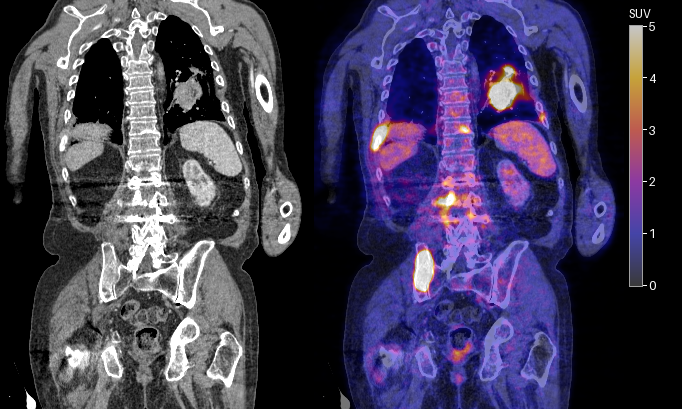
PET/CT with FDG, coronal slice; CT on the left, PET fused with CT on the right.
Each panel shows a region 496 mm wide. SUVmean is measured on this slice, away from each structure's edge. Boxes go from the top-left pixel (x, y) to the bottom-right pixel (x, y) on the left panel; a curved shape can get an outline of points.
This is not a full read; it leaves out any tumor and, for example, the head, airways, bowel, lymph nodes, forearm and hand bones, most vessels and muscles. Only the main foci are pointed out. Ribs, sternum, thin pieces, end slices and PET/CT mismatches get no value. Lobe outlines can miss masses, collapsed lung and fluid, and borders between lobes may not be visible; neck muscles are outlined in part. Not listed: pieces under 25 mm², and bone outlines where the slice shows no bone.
The plane lies in the back part of the trunk.
Left kidney, (182, 159) to (215, 205), SUVmean 2.0. Liver (65, 123) to (107, 170): SUVmean 2.4. Left lower lobe, outline (206, 94) (212, 103) (214, 101) (219, 102) (217, 110) (221, 112) (224, 120) (192, 118) (191, 115) (187, 115) (189, 121) (187, 122) (172, 129) (166, 125) (164, 114) (173, 108) (175, 104) (181, 109) (180, 112) (186, 116) (186, 113) (193, 108) (197, 111) (199, 110) (200, 105) (198, 103) (199, 101) (201, 103) (204, 102) (201, 98) (203, 95) (205, 98) and outline (164, 63) (172, 63) (188, 69) (187, 73) (182, 72) (180, 68) (174, 69) (174, 73) (172, 74) (174, 78) (170, 77) (168, 82) (169, 95) (172, 97) (167, 104) (168, 83) and (164, 136) to (166, 142) and (200, 78) to (205, 83) and (178, 76) to (183, 80), SUVmean 0.5. The right lower lobe is at (72, 38) to (122, 125), SUVmean 0.7. Left upper lobe, (155, 16) to (212, 72), SUVmean 0.6. Spleen, (179, 121) to (241, 175), SUVmean 2.4. The aorta is at (157, 66) to (161, 75). Left deep back muscles (137, 0) to (155, 15): SUVmean 1.0. The right deep back muscles are at (104, 217) to (130, 250) and (112, 0) to (130, 27), SUVmean 1.2. The right gluteus maximus is at (51, 268) to (87, 347) and (67, 388) to (86, 408), SUVmean 0.9. The left gluteus medius is at (201, 252) to (240, 329), SUVmean 1.1. Right gluteus medius, (87, 250) to (100, 295), SUVmean 0.9. The left gluteus minimus is at (201, 320) to (212, 329). Left ilium (176, 240) to (214, 308): SUVmean 1.4. The left hip bone is at (164, 316) to (199, 380), SUVmean 1.0. The right ilium is at (99, 243) to (114, 302), SUVmean 1.4 outside the focus. Right ischium (100, 336) to (122, 377): SUVmean 1.2. The sacrum is at (114, 262) to (179, 300), SUVmean 1.3. The left femur is at (207, 331) to (241, 388), SUVmean 0.6. The right femur is at (63, 346) to (83, 369), SUVmean 0.8. The left humerus is at (255, 73) to (272, 112), SUVmean 0.5. The left scapula is at outline (171, 0) (198, 0) (197, 5) (206, 11) (211, 25) (222, 26) (221, 32) (214, 35) (211, 34) (209, 21) (201, 9) (194, 7) (188, 2) (173, 2). The right scapula is at outline (105, 4) (102, 12) (85, 18) (81, 23) (70, 39) (66, 68) (59, 67) (57, 60) (67, 55) (69, 38) (79, 24) (78, 18) (64, 10) (65, 6) (73, 6) (79, 13) (87, 16) (96, 12), SUVmean 0.9. The vertebrae (parts of 16 levels) are at (131, 8) to (139, 17) and (129, 11) to (156, 30) and (118, 29) to (133, 39) and (139, 29) to (150, 36) and (126, 41) to (134, 58) and (139, 44) to (149, 58) and (126, 61) to (151, 73) and (127, 76) to (152, 88) and (128, 89) to (155, 103) and (128, 104) to (155, 118) and (129, 121) to (158, 135) and (128, 136) to (159, 152) and (129, 154) to (160, 170) and (148, 172) to (159, 178) and (131, 176) to (139, 180) and (155, 181) to (160, 185) and (134, 183) to (139, 188) and (132, 190) to (146, 204) and (148, 191) to (167, 208) and (154, 208) to (161, 217) and (164, 215) to (174, 223) and (134, 220) to (158, 240) and outline (160, 227) (163, 229) (165, 237) (172, 239) (160, 244) (157, 249) (148, 244) (144, 252) (136, 255) (135, 245) (138, 244) (132, 239) (132, 228) (137, 239) (141, 241) (147, 237) (157, 240) (160, 234) and outline (131, 245) (133, 245) (133, 255) (136, 258) (143, 255) (136, 265) (133, 264) (131, 261) (132, 255) (129, 253) (129, 248) and (150, 246) to (177, 262), SUVmean 1.7 away from the foci. Right ribs at (93, 25) to (99, 29) and (101, 29) to (117, 37) and (79, 43) to (91, 53) and (114, 43) to (122, 50) and (121, 56) to (127, 66) and (73, 59) to (83, 67) and (123, 73) to (127, 80) and (70, 76) to (77, 84) and (68, 91) to (73, 99) and (65, 109) to (70, 121) and (60, 136) to (66, 150) and (125, 161) to (130, 168) and (62, 168) to (67, 178) and (70, 195) to (75, 204). Left ribs: (157, 13) to (166, 19) and (192, 26) to (201, 35) and (153, 26) to (156, 34) and (148, 41) to (153, 50) and (204, 45) to (211, 53) and (149, 58) to (152, 64) and (211, 61) to (217, 70) and (216, 75) to (222, 84) and (222, 102) to (228, 111) and (228, 116) to (233, 127) and (236, 141) to (241, 152) and (244, 178) to (248, 187) and (234, 210) to (237, 214).
Increased uptake at the edge of the right ilium covers (99, 250) to (119, 290) (peak above SUV 5, the top of the scale). Increased uptake in the left lung field, in or next to the left lower lobe covers (172, 64) to (214, 110) (peak above SUV 5, the top of the scale). There is a focus of increased uptake at the edge of the spine (peak above SUV 5, the top of the scale), at (122, 193) to (141, 208). There is a focus of increased uptake in the spine (peak above SUV 5, the top of the scale), at (146, 126) to (153, 131). There is a focus of increased uptake in the chest, left of the midline, next to a left rib and the left lower lobe (peak SUV 3.9 in this picture), at (225, 115) to (227, 120). A focus of increased uptake lies in the chest, left of the midline, next to the left lower lobe, at (175, 73) to (180, 76); peak SUV 3.0 in this picture. At the edge of a vertebra, degenerative change or muscle can take up FDG; infection, inflammation or a tumor can look the same.
There is increased uptake at (57, 124) to (73, 149) (peak above SUV 5, the top of the scale).